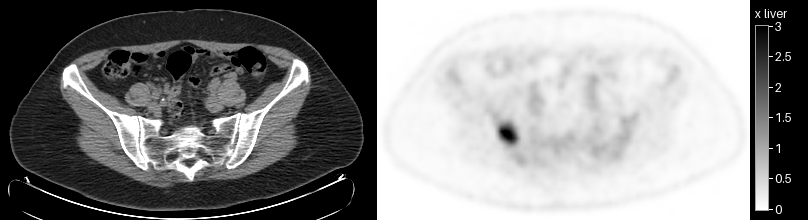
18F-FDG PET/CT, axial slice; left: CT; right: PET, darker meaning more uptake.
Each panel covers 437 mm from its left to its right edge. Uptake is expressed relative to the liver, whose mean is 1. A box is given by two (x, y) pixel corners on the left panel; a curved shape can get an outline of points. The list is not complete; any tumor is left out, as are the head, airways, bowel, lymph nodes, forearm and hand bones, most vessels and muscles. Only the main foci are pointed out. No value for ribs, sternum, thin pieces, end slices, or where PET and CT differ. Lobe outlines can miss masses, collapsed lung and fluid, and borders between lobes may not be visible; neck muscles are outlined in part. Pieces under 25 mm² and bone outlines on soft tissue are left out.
Pelvic level.
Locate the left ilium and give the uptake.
Outline (295, 60) (305, 65) (307, 80) (303, 80) (270, 107) (260, 122) (249, 154) (236, 166) (227, 167) (239, 138) (241, 114) (248, 115) (268, 105) (288, 82); mean uptake 0.7 times the liver's.
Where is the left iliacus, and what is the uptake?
Outline (287, 73) (286, 83) (278, 93) (258, 108) (247, 109) (269, 85); mean uptake 0.3 times the liver's.
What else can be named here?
Right deep back muscles: (159, 170)-(185, 181)
Right ilium: outline (71, 65) (76, 67) (84, 85) (99, 102) (111, 111) (137, 118) (138, 139) (146, 162) (145, 169) (137, 166) (124, 151) (110, 116) (64, 83) (63, 73); mean uptake 0.7 times the liver's outside the focus
Left iliac vein: (206, 95)-(223, 111)
Right iliopsoas: (87, 82)-(151, 114); mean uptake 0.5 times the liver's
Left gluteus medius: outline (303, 83) (307, 87) (307, 94) (297, 113) (259, 140) (261, 127) (270, 111); mean uptake 0.3 times the liver's
Left iliac artery: (211, 79)-(219, 87)
Right iliac vein: (148, 102)-(159, 110)
Right gluteus maximus: outline (81, 127) (89, 130) (137, 168) (150, 173) (152, 178) (137, 179) (94, 156) (79, 139); mean uptake 0.3 times the liver's
Sacrum: (139, 115)-(238, 179); mean uptake 0.6 times the liver's
Left psoas: (215, 79)-(244, 105); mean uptake 0.3 times the liver's
Right gluteus medius: outline (65, 89) (74, 91) (104, 116) (117, 134) (116, 145) (102, 137) (78, 116) (63, 96); mean uptake 0.3 times the liver's
Left gluteus maximus: outline (287, 127) (291, 127) (293, 131) (293, 142) (288, 150) (251, 173) (239, 176) (230, 174) (244, 165) (265, 142); mean uptake 0.2 times the liver's
Right iliac artery: (152, 90)-(160, 99)
Left deep back muscles: (201, 170)-(216, 177)
A focus of increased uptake lies in the right ilium, at (123, 127)-(138, 142); peak over 3 x liver, where the scale ends.